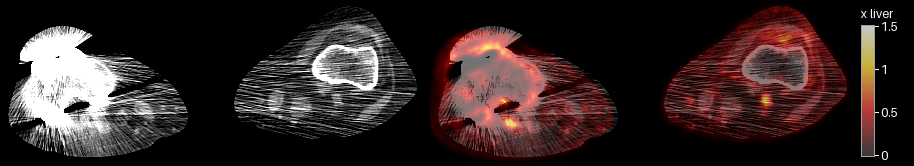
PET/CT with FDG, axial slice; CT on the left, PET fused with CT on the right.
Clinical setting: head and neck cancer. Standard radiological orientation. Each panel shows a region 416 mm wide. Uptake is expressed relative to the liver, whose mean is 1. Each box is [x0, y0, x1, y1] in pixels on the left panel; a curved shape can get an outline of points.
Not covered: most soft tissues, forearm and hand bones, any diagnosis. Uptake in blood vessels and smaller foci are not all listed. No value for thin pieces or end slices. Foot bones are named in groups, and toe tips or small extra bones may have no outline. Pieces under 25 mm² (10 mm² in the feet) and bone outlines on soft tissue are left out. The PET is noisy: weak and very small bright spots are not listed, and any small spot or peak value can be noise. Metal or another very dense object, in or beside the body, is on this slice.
Level of the knees.
Left femur [311, 44, 377, 90]: about 0.1 x liver. The right femur is at [23, 43, 115, 127], about 0.2 x liver.